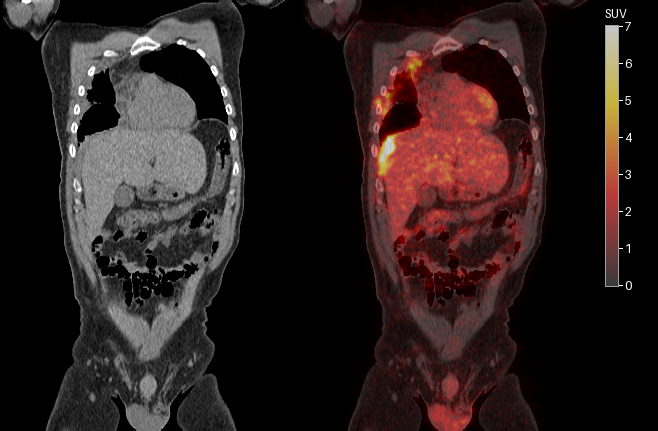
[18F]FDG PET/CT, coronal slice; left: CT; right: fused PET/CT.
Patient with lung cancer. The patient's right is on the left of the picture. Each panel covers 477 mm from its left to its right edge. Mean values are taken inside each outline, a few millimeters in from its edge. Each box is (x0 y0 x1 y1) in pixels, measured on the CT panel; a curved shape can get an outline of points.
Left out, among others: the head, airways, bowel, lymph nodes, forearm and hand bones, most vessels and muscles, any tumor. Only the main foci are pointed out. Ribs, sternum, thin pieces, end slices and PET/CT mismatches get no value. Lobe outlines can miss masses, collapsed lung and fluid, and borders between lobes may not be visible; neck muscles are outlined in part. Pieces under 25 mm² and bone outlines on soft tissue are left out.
The plane lies in the front part of the trunk.
Outlined structures:
- Gallbladder: (114 186 133 207); mean SUV 1.4, below the liver
- Liver: (82 127 205 241); mean SUV 2.3 outside the focus
- Middle lobe of the right lung: (78 88 117 140); mean SUV 0.5, well below the liver
- Upper lobe of the left lung: (140 45 226 121); mean SUV 0.4, well below the liver
- Upper lobe of the right lung: outline 95,75 100,75 99,81 108,81 111,87 100,87 92,93 88,93 91,92 96,85 95,83 92,83
- Stomach with its contents: (144 184 184 200); mean SUV 1.8, below the liver
- Heart muscle: outline 164,84 177,84 186,90 193,99 195,115 190,125 173,126 159,115 155,99; mean SUV 2.5, similar to the liver
- Left ventricle: (164 90 191 123); mean SUV 2.5, similar to the liver
- Right ventricle: (128 75 171 128); mean SUV 1.7, below the liver
- Right humerus: (21 0 30 3)
- Sternum: (131 36 156 53)
- Right ribs: (106 51 111 55) and (89 67 93 76) and (79 86 83 96) and (74 105 78 113) and (72 124 76 132) and (70 144 74 156) and (74 180 80 190)
- Left ribs: (178 41 183 44) and (198 51 202 57) and (211 66 216 76) and (220 88 225 96) and (225 105 230 113) and (230 129 235 140) and (233 163 237 175)
Increased uptake at the edge of the liver covers (76 135 93 173) (peak above the display maximum of SUV 7). There is a focus of increased uptake in the chest, right of the midline (SUV up to 5.1 here), at (106 58 119 76). There is a focus of increased uptake in the chest, right of the midline, next to a right rib (SUV up to 4.7 here), at (73 99 78 106). There is a focus of increased uptake in the chest, right of the midline, next to the middle lobe of the right lung and a right rib (SUV up to 4.6 here), at (82 92 90 106). Focal uptake in the chest, right of the midline, next to the middle lobe of the right lung and a right rib, at (80 109 84 115): SUV up to 4.4 here.